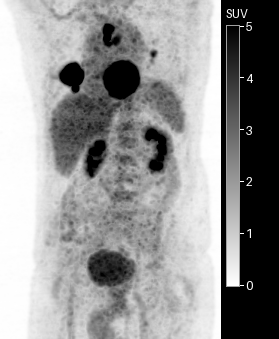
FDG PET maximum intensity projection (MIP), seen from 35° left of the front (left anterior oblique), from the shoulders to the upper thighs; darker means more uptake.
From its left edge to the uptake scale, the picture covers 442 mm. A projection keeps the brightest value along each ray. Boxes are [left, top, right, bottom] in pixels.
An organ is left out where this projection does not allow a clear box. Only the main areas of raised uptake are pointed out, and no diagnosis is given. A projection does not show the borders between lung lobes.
| Structure | Location | Uptake |
|---|---|---|
| left thyroid lobe | [100, 0, 113, 6] | projected value about SUV 2.2 |
| heart | [67, 47, 141, 104] | peak above SUV 5, the top of the scale |
| spleen | [141, 80, 186, 138] | projected value about SUV 2.6 |
| liver | [48, 92, 126, 177] | projected value about SUV 3.2 |
| left kidney | [138, 125, 176, 176] | peak above SUV 5, the top of the scale |
| right kidney | [79, 137, 109, 180] | peak above SUV 5, the top of the scale |
| urinary bladder | [86, 251, 138, 290] | peak above SUV 5, the top of the scale |
A focus of increased uptake lies in the right lung field, in or next to the right middle lobe, at [58, 61, 82, 87]; peak above SUV 5, the top of the scale. There is a focus of increased uptake in the chest, right of the midline (peak above SUV 5, the top of the scale), at [102, 23, 122, 48]. A focus of increased uptake lies in the left lung field, in or next to the left lower lobe, at [150, 50, 157, 57]; peak above SUV 5, the top of the scale.